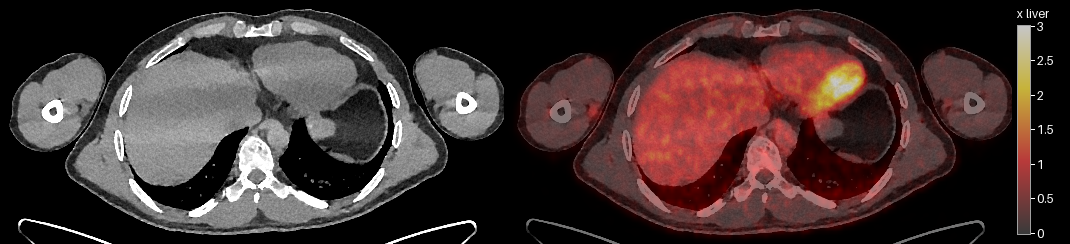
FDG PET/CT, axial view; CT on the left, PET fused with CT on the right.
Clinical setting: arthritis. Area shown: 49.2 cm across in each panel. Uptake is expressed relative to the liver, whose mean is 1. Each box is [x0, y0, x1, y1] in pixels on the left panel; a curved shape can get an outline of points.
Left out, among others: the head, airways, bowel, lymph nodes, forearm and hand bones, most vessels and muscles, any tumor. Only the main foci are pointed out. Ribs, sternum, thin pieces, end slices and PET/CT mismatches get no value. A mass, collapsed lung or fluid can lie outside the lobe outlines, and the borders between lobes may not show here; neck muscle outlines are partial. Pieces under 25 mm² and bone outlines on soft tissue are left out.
Level of the lung bases and upper abdomen.
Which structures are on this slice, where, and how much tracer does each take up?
The liver is at [125, 51, 256, 185], mean uptake on this slice 1.0 times the whole liver's mean. Left lower lobe outline 386,105 392,106 392,143 375,176 361,190 339,199 320,199 302,190 280,166 279,160 287,151 294,123 299,120 303,120 307,137 324,154 350,166 367,166 376,159 390,133 390,112: mean uptake 0.4 times the liver's. Right lower lobe outline 242,129 247,130 236,146 226,177 201,205 190,209 164,205 151,199 136,182 135,177 153,187 183,186 201,173 225,137: mean uptake 0.4 times the liver's. Left upper lobe: [380, 83, 392, 105]. The spleen is at [342, 157, 350, 160]. Stomach [310, 114, 338, 139]: mean uptake 0.2 times the liver's. Myocardium [293, 55, 356, 111]: mean uptake 1.6 times the liver's. The left ventricle is at [323, 64, 349, 88], mean uptake 2.1 times the liver's. Right ventricle, [256, 42, 334, 92], mean uptake 0.9 times the liver's. Aorta [267, 124, 289, 150]: mean uptake 0.8 times the liver's. Inferior vena cava, [236, 106, 261, 127], mean uptake 0.8 times the liver's. Left deep back muscles [260, 192, 311, 218]: mean uptake 0.3 times the liver's. The right deep back muscles are at [212, 192, 252, 220], mean uptake 0.3 times the liver's. The left humerus is at [456, 92, 476, 114], mean uptake 0.1 times the liver's. The right humerus is at [41, 100, 63, 122], mean uptake 0.2 times the liver's. Sternum: [245, 24, 274, 36]. Vertebrae (parts of two levels), [227, 137, 287, 200] and [254, 194, 258, 202], mean uptake 0.7 times the liver's. Right ribs: [147, 38, 183, 66] and [119, 86, 131, 115] and [115, 130, 123, 160] and [129, 179, 160, 211] and [222, 187, 228, 196] and [188, 199, 217, 217]. Left ribs at [340, 36, 372, 60] and [387, 82, 399, 108] and [392, 121, 402, 146] and [353, 169, 383, 202] and outline 286,185 319,199 327,203 328,206 318,208 310,205 290,193.